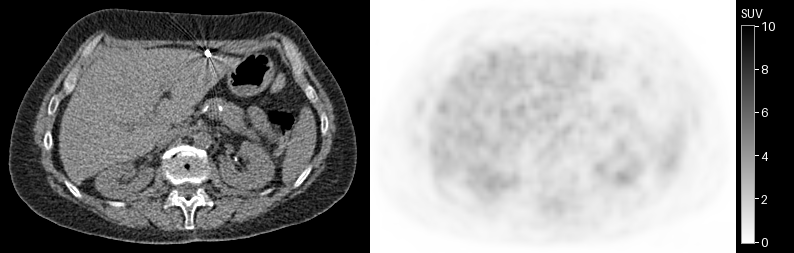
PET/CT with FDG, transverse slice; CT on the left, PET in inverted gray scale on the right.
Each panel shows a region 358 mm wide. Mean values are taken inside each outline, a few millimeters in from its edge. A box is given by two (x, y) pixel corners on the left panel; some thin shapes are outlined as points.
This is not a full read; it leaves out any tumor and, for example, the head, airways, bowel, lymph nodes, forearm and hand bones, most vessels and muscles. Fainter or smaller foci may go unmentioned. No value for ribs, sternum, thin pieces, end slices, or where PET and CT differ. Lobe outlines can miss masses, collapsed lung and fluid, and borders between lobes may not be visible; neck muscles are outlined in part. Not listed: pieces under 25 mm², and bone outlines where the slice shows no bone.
Abdomen.
Left adrenal gland: (220, 127)-(229, 132). The left kidney is at (220, 141)-(275, 188), SUVmean about 2.2. Right kidney, (96, 163)-(153, 197), SUVmean about 2.4. Liver, (59, 49)-(239, 183), SUVmean about 2.1. Pancreas, (206, 98)-(256, 138), SUVmean about 1.4. The spleen is at (282, 107)-(316, 182), SUVmean about 1.8. The stomach is at (226, 53)-(273, 95), SUVmean about 0.8. Aorta, (193, 132)-(212, 146), SUVmean about 1.4. Inferior vena cava (154, 127)-(178, 145): SUVmean about 1.6. Portal and splenic vein: (208, 113)-(216, 118). Left deep back muscles (196, 196)-(261, 228): SUVmean about 0.9. Right deep back muscles, (110, 203)-(181, 228), SUVmean about 0.8. Left psoas at (213, 167)-(219, 183). Right psoas: (156, 170)-(162, 186). Vertebrae (parts of two levels): (172, 146)-(205, 157) and (173, 180)-(198, 183) and (197, 187)-(212, 205) and (165, 190)-(176, 206) and (173, 196)-(201, 228). Right ribs at (48, 96)-(58, 112) and (45, 132)-(52, 148) and (65, 181)-(79, 195) and (108, 201)-(121, 205). Left ribs at (310, 90)-(316, 97) and (322, 113)-(327, 132) and (296, 167)-(310, 185).